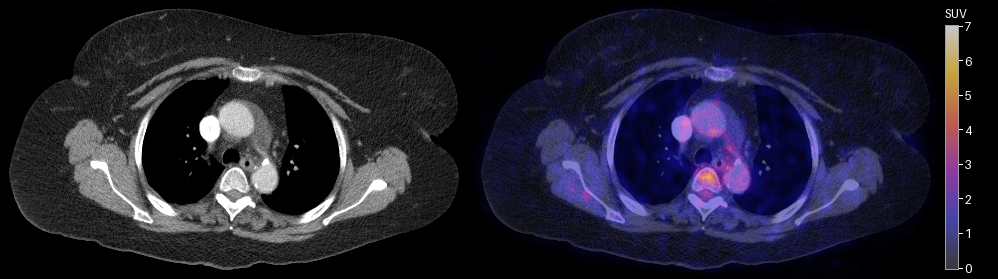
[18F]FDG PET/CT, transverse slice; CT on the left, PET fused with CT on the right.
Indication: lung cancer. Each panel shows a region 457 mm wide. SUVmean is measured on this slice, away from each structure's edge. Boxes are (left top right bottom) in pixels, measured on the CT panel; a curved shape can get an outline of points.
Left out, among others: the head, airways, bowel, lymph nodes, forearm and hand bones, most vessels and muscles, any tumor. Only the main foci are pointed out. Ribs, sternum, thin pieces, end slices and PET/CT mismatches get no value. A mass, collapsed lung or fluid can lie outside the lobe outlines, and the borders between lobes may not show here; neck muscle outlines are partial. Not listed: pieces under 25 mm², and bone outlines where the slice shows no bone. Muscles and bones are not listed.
Thoracic level.
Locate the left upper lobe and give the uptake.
At (274 87 338 207); SUVmean 0.7.
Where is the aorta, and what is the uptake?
At (221 102 253 136) and (251 163 277 192); SUVmean 2.1.
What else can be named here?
Right upper lobe: (142 79 227 204); SUVmean 0.7
Left lower lobe: (262 193 309 215)